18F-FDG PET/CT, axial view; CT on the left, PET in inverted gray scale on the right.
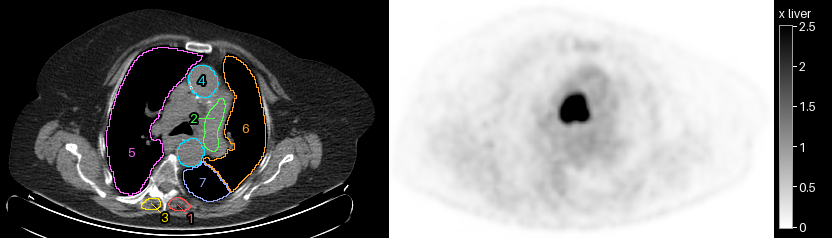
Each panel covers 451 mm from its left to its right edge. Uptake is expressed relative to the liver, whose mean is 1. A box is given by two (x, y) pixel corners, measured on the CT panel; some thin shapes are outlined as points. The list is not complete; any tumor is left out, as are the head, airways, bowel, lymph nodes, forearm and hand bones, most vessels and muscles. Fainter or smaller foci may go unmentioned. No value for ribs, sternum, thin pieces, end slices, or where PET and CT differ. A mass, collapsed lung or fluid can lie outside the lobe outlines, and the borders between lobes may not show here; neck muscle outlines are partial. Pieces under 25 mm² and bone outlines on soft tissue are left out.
Thoracic level.
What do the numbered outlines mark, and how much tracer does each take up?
1: left deep back muscles
2: pulmonary artery
3: right deep back muscles
4: aorta, mean uptake 0.8 times the liver's
5: right upper lobe, mean uptake 0.3 times the liver's
6: left upper lobe, mean uptake 0.3 times the liver's
7: left lower lobe, mean uptake 0.3 times the liver's
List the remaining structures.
Right lower lobe: (141, 180)-(147, 189)
Left scapula: (244, 155)-(292, 198)
Right scapula: outline (68, 144) (75, 144) (78, 147) (80, 169) (83, 175) (94, 182) (106, 194) (105, 196) (102, 196) (90, 183) (82, 178) (77, 168) (78, 160) (75, 154) (66, 147)
Sternum: (186, 41)-(211, 52)
Vertebrae (parts of two levels): (154, 158)-(177, 183) and (150, 187)-(158, 196) and (159, 192)-(176, 211); mean uptake 0.7 times the liver's
Right ribs: (108, 57)-(131, 113) and (100, 136)-(104, 154) and (105, 171)-(111, 184) and outline (151, 178) (151, 188) (140, 200) (125, 202) (117, 198) (132, 197) (140, 193) (149, 184)
Left ribs: (264, 101)-(269, 134) and (260, 154)-(269, 171) and (233, 184)-(247, 198)
A focus of increased uptake lies in the chest, left of the midline, next to the aorta, at (169, 92)-(201, 124); peak over 2.5 x liver, where the scale ends.